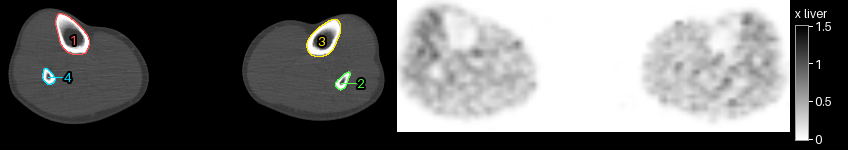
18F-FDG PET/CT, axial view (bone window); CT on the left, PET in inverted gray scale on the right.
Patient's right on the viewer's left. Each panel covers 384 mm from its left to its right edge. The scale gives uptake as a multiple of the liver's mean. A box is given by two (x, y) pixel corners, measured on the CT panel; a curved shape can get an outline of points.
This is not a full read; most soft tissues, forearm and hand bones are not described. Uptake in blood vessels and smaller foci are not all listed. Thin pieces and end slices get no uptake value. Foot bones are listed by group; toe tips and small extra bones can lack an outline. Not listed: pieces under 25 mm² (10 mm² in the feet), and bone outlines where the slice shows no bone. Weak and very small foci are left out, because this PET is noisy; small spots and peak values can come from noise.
The slice passes through the lower legs.
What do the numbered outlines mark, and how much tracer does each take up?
1: right tibia, mean uptake 0.2 times the liver's
2: left fibula
3: left tibia, mean uptake 0.1 times the liver's
4: right fibula